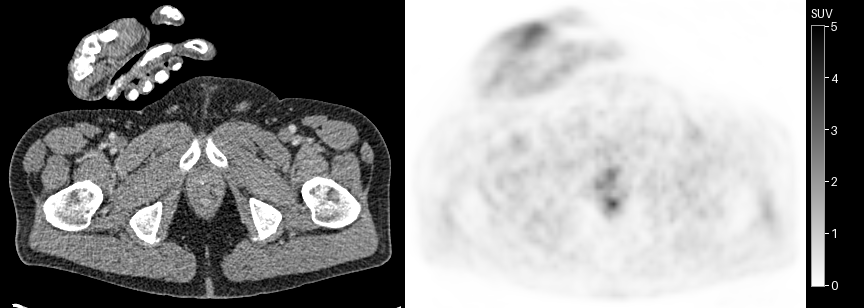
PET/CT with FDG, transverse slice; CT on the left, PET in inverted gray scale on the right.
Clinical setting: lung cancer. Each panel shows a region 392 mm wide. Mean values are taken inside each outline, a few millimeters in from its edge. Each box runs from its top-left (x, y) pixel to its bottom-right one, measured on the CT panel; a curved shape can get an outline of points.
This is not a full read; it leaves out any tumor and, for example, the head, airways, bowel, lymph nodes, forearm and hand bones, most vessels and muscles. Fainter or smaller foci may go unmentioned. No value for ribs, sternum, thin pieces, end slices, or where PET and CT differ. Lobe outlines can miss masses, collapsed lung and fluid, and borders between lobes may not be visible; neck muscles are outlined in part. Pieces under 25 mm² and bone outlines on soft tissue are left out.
Pelvis.
Outlined structures:
- Left gluteus maximus: (226, 225) to (373, 279); SUVmean about 0.5
- Right gluteus maximus: (37, 229) to (193, 279); SUVmean about 0.4
- Left iliopsoas: (298, 145) to (325, 174); SUVmean about 0.7
- Right iliopsoas: (80, 152) to (108, 179); SUVmean about 0.7
- Left ischium: (249, 199) to (280, 239); SUVmean about 0.6
- Left pubic bone: (206, 139) to (227, 170); SUVmean about 0.9
- Right ischium: (129, 202) to (162, 244); SUVmean about 0.8
- Right pubic body: (180, 140) to (199, 171); SUVmean about 0.9
- Left femur: (301, 177) to (359, 227); SUVmean about 0.4
- Right femur: (44, 180) to (102, 230); SUVmean about 0.4